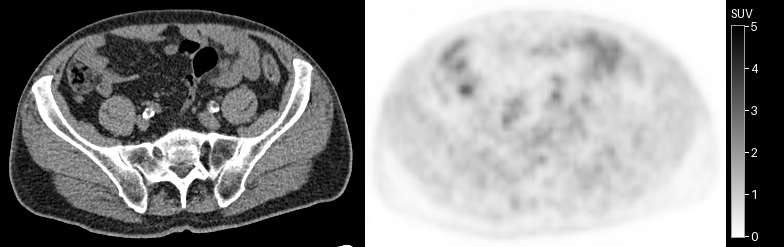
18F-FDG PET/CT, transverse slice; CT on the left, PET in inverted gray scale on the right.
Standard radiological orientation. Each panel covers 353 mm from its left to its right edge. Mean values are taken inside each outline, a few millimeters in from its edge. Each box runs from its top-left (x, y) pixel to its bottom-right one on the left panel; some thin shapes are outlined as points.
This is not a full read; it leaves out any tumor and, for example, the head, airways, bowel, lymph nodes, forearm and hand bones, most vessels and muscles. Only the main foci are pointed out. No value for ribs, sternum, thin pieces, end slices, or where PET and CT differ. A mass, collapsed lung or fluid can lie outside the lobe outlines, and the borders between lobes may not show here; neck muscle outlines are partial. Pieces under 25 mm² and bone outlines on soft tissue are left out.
Pelvic level.
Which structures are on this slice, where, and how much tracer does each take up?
Left iliac artery at (208, 101) to (218, 111). Right iliac artery: (142, 103) to (158, 117). Left iliac vein: (199, 111) to (219, 128). Right iliac vein at (136, 117) to (149, 130). Left paraspinal muscles (190, 185) to (213, 211): mean SUV 0.7. Right paraspinal muscles, (150, 186) to (176, 214), mean SUV 0.8. Left gluteus maximus, (237, 163) to (309, 208), mean SUV 0.7. Right gluteus maximus (51, 177) to (126, 217): mean SUV 0.6. Left gluteus medius outline (317, 92) (323, 92) (329, 103) (329, 130) (323, 145) (313, 153) (294, 157) (254, 177) (251, 174) (257, 163) (304, 119): mean SUV 0.8. Right gluteus medius, outline (27, 121) (41, 126) (60, 145) (104, 172) (110, 184) (94, 184) (36, 162) (28, 151) (23, 134), mean SUV 0.8. Right gluteus minimus at (40, 125) to (73, 148). Left psoas muscle, (222, 89) to (255, 122), mean SUV 0.9. Left iliacus muscle outline (291, 78) (292, 88) (283, 114) (260, 133) (245, 133) (245, 128) (256, 118) (279, 104): mean SUV 0.8. Right psoas muscle (100, 97) to (135, 133): mean SUV 0.9. Right iliacus muscle, outline (59, 100) (64, 101) (79, 120) (113, 138) (112, 144) (97, 144) (77, 133) (60, 111), mean SUV 0.8. Left iliac bone outline (294, 58) (306, 61) (312, 68) (304, 110) (253, 163) (244, 178) (243, 191) (232, 202) (220, 207) (214, 194) (220, 172) (239, 154) (242, 140) (263, 134) (287, 108) (296, 77): mean SUV 1.0. The right iliac bone is at outline (45, 75) (52, 77) (50, 91) (67, 124) (94, 145) (102, 148) (118, 146) (121, 162) (138, 172) (146, 188) (144, 211) (140, 213) (127, 204) (116, 183) (92, 157) (48, 127) (40, 116) (33, 91) (34, 83), mean SUV 0.9. Sacrum, (119, 129) to (241, 199), mean SUV 1.0.